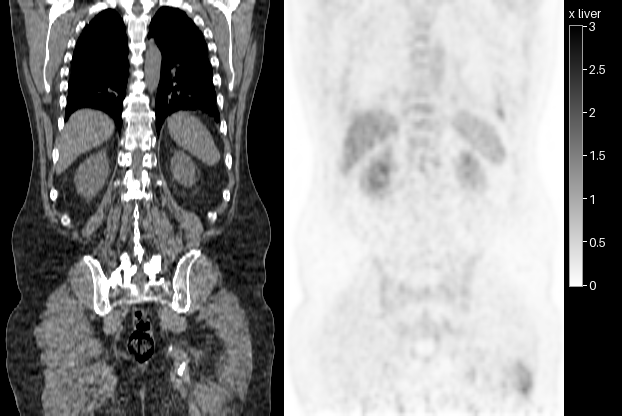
18F-FDG PET/CT, coronal slice; left: CT; right: PET, darker meaning more uptake.
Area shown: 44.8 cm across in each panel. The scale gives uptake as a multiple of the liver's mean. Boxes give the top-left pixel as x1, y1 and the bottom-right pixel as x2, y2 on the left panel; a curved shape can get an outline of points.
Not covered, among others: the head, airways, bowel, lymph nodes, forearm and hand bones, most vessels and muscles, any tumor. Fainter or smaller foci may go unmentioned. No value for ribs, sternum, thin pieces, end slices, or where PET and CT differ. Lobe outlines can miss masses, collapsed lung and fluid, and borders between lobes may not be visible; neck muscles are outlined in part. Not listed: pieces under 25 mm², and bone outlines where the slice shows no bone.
The plane lies in the back part of the trunk.
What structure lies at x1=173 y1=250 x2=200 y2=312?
Left ilium, mean uptake 0.5 times the liver's.
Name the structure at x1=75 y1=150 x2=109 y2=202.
Right kidney, mean uptake 1.1 times the liver's.
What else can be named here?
Right ribs: x1=90 y1=0 x2=115 y2=15 and x1=124 y1=16 x2=126 y2=21 and x1=76 y1=22 x2=83 y2=30 and x1=68 y1=41 x2=74 y2=46 and x1=65 y1=53 x2=70 y2=62 and x1=61 y1=69 x2=67 y2=77 and x1=60 y1=81 x2=66 y2=90 and x1=60 y1=97 x2=65 y2=108 and x1=59 y1=119 x2=63 y2=130 and x1=53 y1=150 x2=57 y2=162 and x1=118 y1=153 x2=124 y2=165 and x1=50 y1=188 x2=55 y2=199 and x1=62 y1=216 x2=69 y2=224
Sacrum: x1=106 y1=266 x2=174 y2=309; mean uptake 0.5 times the liver's
Right ilium: x1=84 y1=256 x2=108 y2=315; mean uptake 0.6 times the liver's
Right scapula: outline 48,0 72,0 72,5 71,6 71,8 67,8 66,9 66,12 63,12 62,13 62,15 59,15 58,16 58,18 56,18 55,19 55,21 54,21 53,22 53,24 51,25 51,27 49,31 49,37 47,41 47,52 48,53 48,58 47,59 47,62 46,63 45,68 44,69 44,77 45,78 45,80 47,81 47,83 48,84 48,87 49,88 48,93 47,93 47,91 45,90 45,81 44,80 44,66 45,65 45,56 46,55 46,41 48,37 48,28 49,27 49,9 50,8 50,6 49,5; mean uptake 0.4 times the liver's
Right deep back muscles: x1=97 y1=197 x2=132 y2=262; mean uptake 0.2 times the liver's
Right gluteus maximus: x1=37 y1=288 x2=114 y2=415; mean uptake 0.3 times the liver's
Right lower lobe: x1=65 y1=56 x2=128 y2=130; mean uptake 0.3 times the liver's
Right upper lobe: x1=71 y1=9 x2=127 y2=68; mean uptake 0.3 times the liver's
Left gluteus maximus: x1=194 y1=294 x2=248 y2=415; mean uptake 0.2 times the liver's
Spleen: x1=167 y1=113 x2=220 y2=165; mean uptake 0.7 times the liver's
Left ischium: x1=177 y1=363 x2=184 y2=374
Right gluteus medius: x1=68 y1=260 x2=92 y2=302; mean uptake 0.2 times the liver's
Left ribs: x1=160 y1=0 x2=190 y2=12 and x1=194 y1=19 x2=202 y2=24 and x1=205 y1=31 x2=212 y2=37 and x1=209 y1=44 x2=215 y2=52 and x1=211 y1=59 x2=217 y2=68 and x1=213 y1=75 x2=220 y2=87 and x1=218 y1=94 x2=223 y2=108 and x1=221 y1=122 x2=225 y2=133 and x1=152 y1=138 x2=154 y2=143 and x1=226 y1=153 x2=231 y2=168 and x1=151 y1=156 x2=156 y2=165 and x1=224 y1=191 x2=228 y2=199 and x1=209 y1=213 x2=215 y2=221
Liver: x1=56 y1=109 x2=114 y2=174; here 1.0 times the whole liver's mean
Left gluteus medius: x1=191 y1=256 x2=220 y2=302; mean uptake 0.2 times the liver's
Vertebrae (parts of 17 levels): x1=125 y1=0 x2=132 y2=2 and x1=141 y1=0 x2=148 y2=2 and outline 115,0 124,0 125,3 131,3 130,12 133,16 135,16 135,18 128,18 128,13 126,12 124,6 117,5 and x1=141 y1=0 x2=154 y2=18 and x1=128 y1=19 x2=146 y2=33 and x1=130 y1=34 x2=144 y2=46 and x1=130 y1=47 x2=143 y2=62 and x1=135 y1=63 x2=138 y2=65 and x1=135 y1=72 x2=139 y2=74 and x1=133 y1=75 x2=142 y2=87 and x1=128 y1=88 x2=146 y2=99 and x1=124 y1=100 x2=153 y2=115 and x1=126 y1=116 x2=151 y2=133 and x1=125 y1=134 x2=150 y2=149 and x1=125 y1=153 x2=130 y2=165 and x1=143 y1=153 x2=149 y2=165 and x1=122 y1=172 x2=149 y2=199 and x1=122 y1=194 x2=125 y2=199 and x1=147 y1=194 x2=151 y2=199 and x1=133 y1=203 x2=138 y2=218 and x1=134 y1=222 x2=138 y2=237 and x1=134 y1=238 x2=141 y2=252 and x1=139 y1=250 x2=142 y2=262 and x1=122 y1=253 x2=129 y2=265 and x1=150 y1=256 x2=157 y2=265; mean uptake 0.7 times the liver's
Aorta: x1=144 y1=41 x2=161 y2=93; mean uptake 0.7 times the liver's
Left lower lobe: x1=155 y1=38 x2=219 y2=130; mean uptake 0.3 times the liver's
Left scapula: outline 207,0 239,0 234,12 231,13 230,22 231,68 233,72 231,90 229,87 232,80 232,72 229,65 229,25 221,9 215,8; mean uptake 0.5 times the liver's
Left deep back muscles: x1=141 y1=191 x2=180 y2=259; mean uptake 0.2 times the liver's
Left kidney: x1=170 y1=150 x2=195 y2=187; mean uptake 1.0 times the liver's
Left upper lobe: x1=149 y1=6 x2=207 y2=52; mean uptake 0.3 times the liver's